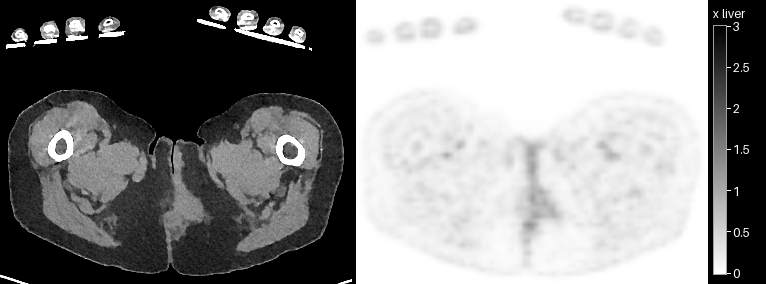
PET/CT with FDG, axial slice; CT on the left, PET in inverted gray scale on the right.
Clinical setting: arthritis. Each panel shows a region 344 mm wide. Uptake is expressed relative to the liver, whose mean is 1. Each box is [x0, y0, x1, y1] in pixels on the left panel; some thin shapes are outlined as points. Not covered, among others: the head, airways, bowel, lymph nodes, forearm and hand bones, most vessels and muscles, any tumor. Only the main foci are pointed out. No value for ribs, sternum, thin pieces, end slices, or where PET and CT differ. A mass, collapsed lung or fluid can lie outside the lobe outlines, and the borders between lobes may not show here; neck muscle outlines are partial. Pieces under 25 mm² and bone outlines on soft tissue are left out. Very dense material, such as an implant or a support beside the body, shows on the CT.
Upper thighs.
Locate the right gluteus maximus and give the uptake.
Outline 48,178 55,179 67,200 110,236 109,243 82,237 48,214 44,201 44,184; mean uptake 0.2 times the liver's.
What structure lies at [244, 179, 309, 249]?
Left gluteus maximus, mean uptake 0.2 times the liver's.
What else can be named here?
Left femur: [275, 132, 305, 165]; mean uptake 0.3 times the liver's
Right femur: [48, 128, 73, 160]; mean uptake 0.3 times the liver's